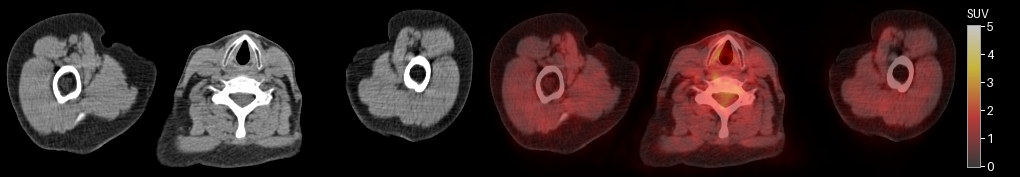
18F-FDG PET/CT, axial view; left: CT; right: fused PET/CT.
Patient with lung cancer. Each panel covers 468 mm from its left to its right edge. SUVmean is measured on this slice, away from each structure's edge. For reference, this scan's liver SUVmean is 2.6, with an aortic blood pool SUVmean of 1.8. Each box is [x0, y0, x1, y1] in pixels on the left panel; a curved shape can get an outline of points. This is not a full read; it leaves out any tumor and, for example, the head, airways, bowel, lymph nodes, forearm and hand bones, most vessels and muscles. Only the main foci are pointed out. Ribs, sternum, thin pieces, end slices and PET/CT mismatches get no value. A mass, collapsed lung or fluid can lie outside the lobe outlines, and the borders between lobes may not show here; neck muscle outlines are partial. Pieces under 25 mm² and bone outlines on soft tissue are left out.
Level of the middle cervical spine.
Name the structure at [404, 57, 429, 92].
Left humerus, SUVmean 0.6.
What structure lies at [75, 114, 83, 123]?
Right scapula.
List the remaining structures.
Right humerus: [53, 66, 80, 104]; SUVmean 0.8
Left deep back muscles (part): [248, 115, 269, 135]; SUVmean 1.2
Right deep back muscles (part): [207, 115, 227, 134]; SUVmean 1.1
Cervical vertebra: outline 238,76 257,81 262,92 272,89 269,102 256,105 244,115 244,135 240,137 236,135 238,116 226,103 213,102 215,90 210,88 221,92 225,88 224,81; SUVmean 1.9